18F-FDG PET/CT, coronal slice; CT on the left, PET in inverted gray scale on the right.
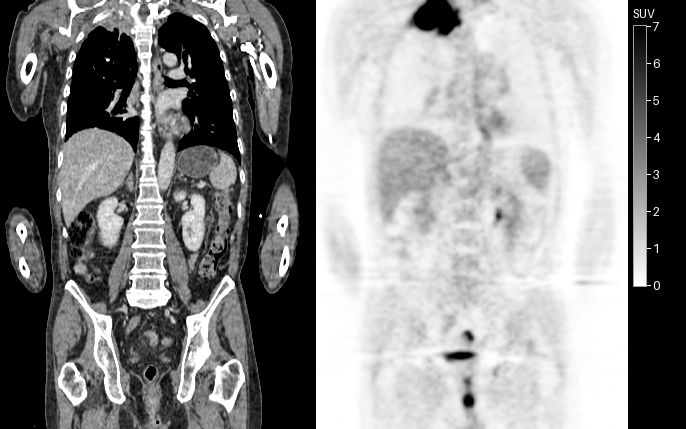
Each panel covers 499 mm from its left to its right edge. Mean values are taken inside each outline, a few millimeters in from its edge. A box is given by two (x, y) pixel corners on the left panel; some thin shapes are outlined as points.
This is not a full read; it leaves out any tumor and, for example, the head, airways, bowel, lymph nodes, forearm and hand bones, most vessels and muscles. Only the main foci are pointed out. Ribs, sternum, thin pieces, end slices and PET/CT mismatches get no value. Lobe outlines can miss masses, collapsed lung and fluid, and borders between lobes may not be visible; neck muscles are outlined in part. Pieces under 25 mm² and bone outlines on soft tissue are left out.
The plane lies in the middle of the trunk.
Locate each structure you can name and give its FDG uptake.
The left adrenal gland is at (175, 174)-(181, 179). Right adrenal gland at (121, 174)-(133, 190). The left kidney is at (181, 195)-(203, 250) and (174, 193)-(184, 199), SUVmean 2.2. Right kidney, (96, 197)-(121, 246), SUVmean 2.1. Liver, (59, 129)-(133, 226), SUVmean 2.4. Left lower lobe (178, 103)-(239, 160): SUVmean 0.6. The right lower lobe is at (65, 86)-(138, 151), SUVmean 0.6. Left upper lobe (158, 13)-(231, 111): SUVmean 0.5. Right upper lobe, (69, 39)-(123, 96), SUVmean 0.5. The spleen is at (209, 152)-(236, 190), SUVmean 2.4. Stomach (177, 146)-(217, 177): SUVmean 1.1. Myocardium: (183, 126)-(187, 128). Left atrium at (155, 97)-(170, 121). Aorta (157, 142)-(174, 190) and (162, 52)-(176, 66): SUVmean 1.9. Portal and splenic vein at (196, 182)-(204, 186). Pulmonary artery, (169, 69)-(184, 80), SUVmean 1.5. The left gluteus medius is at (221, 290)-(243, 353), SUVmean 1.0. The right gluteus medius is at (54, 292)-(79, 364), SUVmean 1.0. Left gluteus minimus (208, 305)-(225, 357): SUVmean 1.3. The right gluteus minimus is at (72, 309)-(93, 361), SUVmean 0.9. Left psoas, (164, 215)-(189, 301), SUVmean 1.0. Left iliopsoas outline (214, 288) (215, 293) (203, 310) (196, 314) (191, 312) (191, 305) (197, 300) (206, 300): SUVmean 0.8. Right psoas, (108, 217)-(131, 297), SUVmean 0.9. Right iliopsoas, (88, 300)-(106, 312), SUVmean 0.7. Left ilium, acetabulum and ischium outline (225, 275) (228, 275) (234, 286) (213, 307) (207, 320) (206, 340) (209, 353) (205, 356) (194, 375) (193, 389) (189, 398) (184, 402) (180, 402) (176, 395) (181, 379) (183, 354) (188, 340) (186, 318) (204, 310) (212, 301): SUVmean 1.1. Right ilium, acetabulum and ischium, outline (70, 279) (75, 283) (90, 308) (99, 315) (109, 317) (111, 320) (109, 338) (111, 339) (111, 346) (114, 350) (118, 367) (121, 392) (125, 397) (121, 404) (108, 398) (104, 383) (105, 375) (94, 361) (94, 324) (82, 305) (68, 289) (65, 289) (65, 283), SUVmean 1.1. Sacrum, (127, 294)-(167, 308), SUVmean 1.5. Left femur (210, 360)-(243, 411): SUVmean 0.6. The right femur is at (58, 362)-(86, 406), SUVmean 0.6. The left humerus is at (259, 52)-(275, 89), SUVmean 0.5. Right humerus (21, 52)-(36, 83): SUVmean 0.7. Left scapula outline (210, 0) (213, 2) (224, 0) (223, 12) (227, 17) (235, 15) (234, 23) (230, 23) (225, 27) (219, 12) (210, 6) (197, 3) (209, 2): SUVmean 1.0. The right scapula is at outline (68, 0) (74, 0) (75, 2) (75, 5) (78, 7) (80, 7) (81, 9) (82, 7) (89, 7) (90, 6) (94, 6) (95, 4) (98, 4) (99, 2) (101, 2) (102, 0) (105, 0) (105, 1) (103, 2) (102, 5) (97, 5) (96, 6) (94, 6) (93, 8) (92, 6) (91, 8) (85, 8) (84, 10) (82, 10) (81, 12) (76, 12) (75, 14) (73, 15) (71, 19) (71, 21) (70, 22) (70, 33) (69, 35) (67, 36) (66, 35) (62, 35) (59, 28) (60, 26) (63, 26) (64, 28) (67, 28) (69, 25) (69, 21) (70, 20) (70, 17) (71, 16) (71, 9) (69, 8) (69, 6) (68, 5), SUVmean 1.1. Vertebrae (parts of 17 levels) (146, 0)-(150, 1) and (120, 0)-(129, 5) and (148, 0)-(168, 12) and (131, 4)-(138, 12) and (132, 13)-(156, 27) and (135, 30)-(151, 42) and (136, 43)-(151, 55) and (140, 56)-(150, 68) and (141, 69)-(148, 81) and (141, 99)-(146, 102) and (143, 109)-(147, 113) and (141, 114)-(148, 117) and (143, 127)-(148, 128) and (143, 131)-(150, 145) and (143, 148)-(153, 162) and (140, 165)-(156, 181) and (138, 184)-(161, 201) and (133, 204)-(163, 224) and (131, 229)-(164, 246) and (130, 253)-(165, 273) and (129, 275)-(168, 293): SUVmean 1.7. Right ribs: (93, 11)-(109, 23) and (76, 32)-(81, 42) and (69, 52)-(74, 63) and (66, 67)-(70, 80) and (63, 86)-(68, 96) and (61, 103)-(65, 115) and (61, 124)-(64, 138) and (58, 152)-(61, 166) and (56, 189)-(60, 199) and (63, 227)-(67, 237). The left ribs are at (158, 9)-(167, 16) and (194, 15)-(206, 23) and (152, 30)-(154, 33) and (211, 32)-(217, 40) and (220, 52)-(225, 61) and (225, 71)-(229, 81) and (230, 90)-(235, 100) and (232, 111)-(237, 125) and (237, 139)-(242, 153) and (240, 170)-(243, 183) and (238, 204)-(240, 216).
Increased uptake in or close to the left kidney lies at (180, 210)-(185, 220); peak SUV 6.2 in this picture.
An area of increased uptake lies in the chest, right of the midline, next to the spine, covering (92, 0)-(145, 36); peak above SUV 7, the top of the scale.
There is increased uptake outside the named organs at (146, 392)-(157, 407), (148, 332)-(156, 340) and (148, 378)-(153, 385) (brightest of these: peak above SUV 7, the top of the scale). Uptake is also increased at (129, 352)-(158, 359) (peak above SUV 7, the top of the scale).